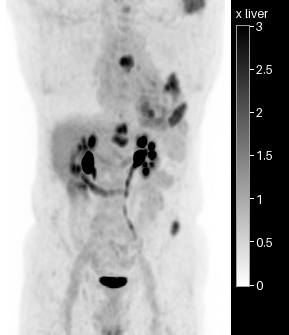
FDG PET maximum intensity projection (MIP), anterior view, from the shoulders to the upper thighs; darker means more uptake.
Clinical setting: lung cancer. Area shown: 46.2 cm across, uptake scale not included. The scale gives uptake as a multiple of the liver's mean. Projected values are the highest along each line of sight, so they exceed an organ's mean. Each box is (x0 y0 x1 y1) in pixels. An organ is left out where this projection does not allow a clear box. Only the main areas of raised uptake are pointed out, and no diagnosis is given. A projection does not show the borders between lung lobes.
| Structure | Location | Uptake |
|---|---|---|
| spleen | (142 119 185 163) | projected value about 0.8 x the liver's mean |
| right kidney | (63 130 100 190) | peak above 3 times the liver's mean, the top of the scale |
| left kidney | (125 129 161 185) | peak above 3 times the liver's mean, the top of the scale |
| urinary bladder | (97 274 127 290) | peak above 3 times the liver's mean, the top of the scale |
There is a focus of increased uptake over the spine (peak above 3 times the liver's mean, the top of the scale), at (119 54 134 68). There is a focus of increased uptake over the spine (peak above 3 times the liver's mean, the top of the scale), at (112 124 127 148). An area of increased uptake lies in the chest, left of the midline, covering (161 72 179 100); peak uptake 2.8 times the liver's mean. A focus of increased uptake lies in the chest, left of the midline, at (168 102 186 128); peak uptake 2.6 times the liver's mean. Focal uptake in the chest, left of the midline, at (138 94 155 118): peak uptake 2.5 times the liver's mean. There is a focus of increased uptake over the left hip bone (peak uptake 2.5 times the liver's mean), at (171 222 178 233). At the edge of a vertebra, degenerative change or muscle can take up FDG; infection, inflammation or a tumor can look the same.
Further areas of uptake project over the abdomen or pelvis at (80 173 97 190); peak uptake 2.8 times the liver's mean.